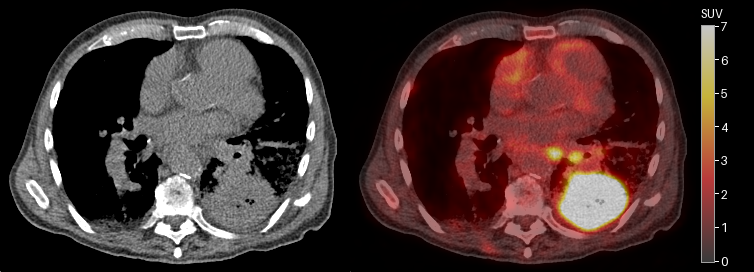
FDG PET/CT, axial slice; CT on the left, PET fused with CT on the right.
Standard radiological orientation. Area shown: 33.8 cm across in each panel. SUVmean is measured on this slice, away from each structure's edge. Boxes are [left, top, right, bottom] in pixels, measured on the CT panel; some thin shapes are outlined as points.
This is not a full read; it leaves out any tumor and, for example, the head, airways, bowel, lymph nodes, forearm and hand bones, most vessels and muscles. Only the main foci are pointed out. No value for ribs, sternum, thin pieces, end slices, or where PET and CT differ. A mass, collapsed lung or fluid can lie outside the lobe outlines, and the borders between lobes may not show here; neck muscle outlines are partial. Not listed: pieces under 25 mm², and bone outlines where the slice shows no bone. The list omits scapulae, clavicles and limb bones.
Thoracic level.
On this slice:
Lower lobe of the left lung: [229, 128, 305, 178]
Lower lobe of the right lung: [59, 147, 122, 218] and [124, 155, 160, 219] and [138, 138, 145, 146]; mean SUV 0.7
Middle lobe of the right lung: [67, 56, 151, 151]; mean SUV 0.6
Upper lobe of the left lung: [243, 38, 308, 135]; mean SUV 0.7
Upper lobe of the right lung: outline 133,39 171,42 171,46 159,54 141,55 108,80 90,84 71,108 66,122 66,141 71,149 59,154 53,135 53,116 70,70 93,50 114,47; mean SUV 0.6
Heart muscle: [218, 79, 263, 121]; mean SUV 1.8
Left atrium: [155, 110, 228, 144]; mean SUV 1.5
Right atrium: [141, 55, 174, 106]; mean SUV 2.5
Left ventricle: [215, 90, 220, 101]
Right ventricle: [195, 41, 254, 81]; mean SUV 1.9
Aorta: [172, 76, 208, 107] and [169, 148, 202, 178]; mean SUV 1.4
Left paraspinal muscles: [183, 236, 226, 254]; mean SUV 0.9
Right paraspinal muscles: [129, 235, 171, 254]; mean SUV 0.8
Sternum: [172, 25, 206, 39]
Vertebrae (parts of three levels): [155, 189, 192, 217] and [181, 221, 192, 228] and [158, 224, 168, 228] and [155, 227, 195, 243] and [175, 247, 180, 257]
Right ribs: [89, 36, 110, 49] and [50, 82, 58, 109] and [46, 130, 52, 151] and [50, 161, 60, 186] and [70, 207, 94, 232] and [144, 212, 157, 227]
Left ribs: [265, 38, 272, 43] and [306, 79, 311, 103] and [306, 122, 312, 140] and [298, 155, 308, 175] and [261, 201, 286, 232] and outline 197,208 209,225 229,233 229,237 213,235 194,221 193,213
Increased uptake in the chest, left of the midline covers [193, 144, 280, 232] (peak above the display maximum of SUV 7).